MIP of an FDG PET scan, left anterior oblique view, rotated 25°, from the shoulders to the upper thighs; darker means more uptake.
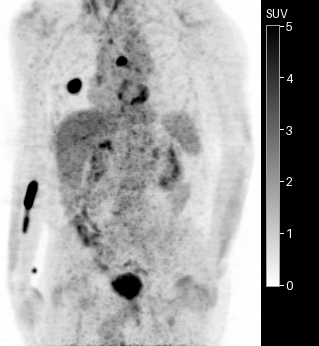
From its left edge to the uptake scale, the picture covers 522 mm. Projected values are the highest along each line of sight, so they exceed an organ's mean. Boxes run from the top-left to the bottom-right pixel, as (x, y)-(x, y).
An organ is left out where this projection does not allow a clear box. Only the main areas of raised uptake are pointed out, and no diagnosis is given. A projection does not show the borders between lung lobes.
The heart is at (85, 71)-(152, 114), peak above SUV 5, the top of the scale. The liver is at (52, 107)-(133, 195), projected value about SUV 2.6. The spleen is at (159, 108)-(202, 157), projected value about SUV 1.9. The right kidney is at (86, 131)-(117, 186), peak above SUV 5, the top of the scale. Left kidney (146, 129)-(187, 192): peak SUV 4.4 in this picture. Urinary bladder (107, 272)-(144, 304): peak above SUV 5, the top of the scale.
Increased uptake at the level of the abdomen, 21 cm right of the midline covers (23, 180)-(38, 211) (peak above SUV 5, the top of the scale). There is a focus of increased uptake in the right lung field, in or next to the right middle lobe (peak above SUV 5, the top of the scale), at (65, 77)-(82, 94). Focal uptake in the chest, near the midline, at (115, 54)-(134, 70): peak above SUV 5, the top of the scale. Focal uptake in or next to an elbow, forearm or hand, at (23, 215)-(29, 232): peak above SUV 5, the top of the scale. There is a focus of increased uptake in the lower neck or upper chest, left of the midline (peak SUV 4.3 in this picture), at (110, 0)-(122, 13). There is a focus of increased uptake in the chest, right of the midline (peak SUV 4.1 in this picture), at (107, 37)-(113, 43).